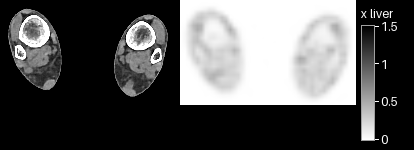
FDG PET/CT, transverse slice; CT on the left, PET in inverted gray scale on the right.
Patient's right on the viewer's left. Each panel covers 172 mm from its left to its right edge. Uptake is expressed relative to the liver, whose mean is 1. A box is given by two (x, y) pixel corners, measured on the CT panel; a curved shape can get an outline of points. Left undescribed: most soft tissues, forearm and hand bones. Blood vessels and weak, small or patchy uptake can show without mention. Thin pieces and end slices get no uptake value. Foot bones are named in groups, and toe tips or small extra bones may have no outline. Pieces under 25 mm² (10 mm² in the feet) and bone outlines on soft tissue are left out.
The slice passes through the lower legs.
Left fibula at (151, 48)-(161, 62). Right fibula at (15, 45)-(26, 59). Left tibia (125, 20)-(155, 50): mean uptake 0.1 times the liver's. The right tibia is at (19, 14)-(49, 47), mean uptake 0.1 times the liver's.